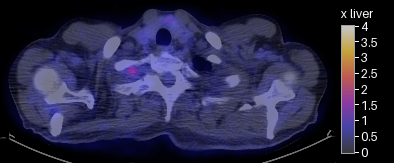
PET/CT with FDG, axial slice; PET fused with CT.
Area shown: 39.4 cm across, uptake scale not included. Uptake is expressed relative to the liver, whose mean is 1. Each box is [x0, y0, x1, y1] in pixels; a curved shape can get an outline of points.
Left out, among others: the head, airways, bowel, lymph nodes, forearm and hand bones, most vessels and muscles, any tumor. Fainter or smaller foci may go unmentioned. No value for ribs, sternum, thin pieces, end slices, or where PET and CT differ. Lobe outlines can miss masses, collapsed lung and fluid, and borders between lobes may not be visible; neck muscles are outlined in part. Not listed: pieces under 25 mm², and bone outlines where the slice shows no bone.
The slice passes through the thoracic inlet.
| Structure | Location | Uptake |
|---|---|---|
| upper lobe of the left lung | [194, 58, 209, 69] | - |
| left lobe of the thyroid | [163, 22, 181, 38] | - |
| right lobe of the thyroid | [145, 22, 162, 39] | - |
| left paraspinal muscles | [175, 93, 197, 120] | about 0.4 x liver |
| right paraspinal muscles | [137, 93, 164, 117] | about 0.4 x liver |
| left clavicle | [207, 33, 221, 49] | - |
| right clavicle | [104, 37, 118, 58] | - |
| left humerus | [278, 71, 297, 88] | - |
| right humerus | [34, 66, 64, 96] | - |
| left scapula | outline 277,79 291,88 294,94 291,98 275,104 277,120 270,138 267,135 265,108 242,107 245,104 255,105 252,97 266,92 | about 0.4 x liver |
| right scapula | [44, 84, 93, 107] and [50, 113, 62, 135] | about 0.4 x liver |
| vertebrae (parts of two levels) | [151, 53, 181, 71] and outline 173,72 179,72 191,87 185,88 173,101 167,121 167,103 157,90 147,90 141,94 135,94 134,91 151,76 157,77 164,87 171,88 176,82 | about 0.7 x liver |
| right ribs | [115, 60, 134, 70] and [116, 77, 147, 93] | - |
| left ribs | [207, 52, 220, 63] and [183, 64, 193, 74] and [225, 75, 238, 86] and [202, 98, 227, 103] | - |
A focus of increased uptake lies in the lower neck or upper chest, right of the midline, next to a right rib, at [128, 68, 135, 73]; up to 1.7 x liver.